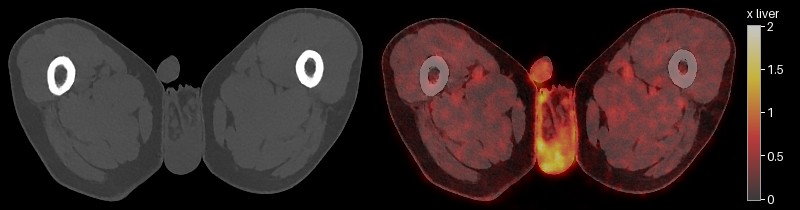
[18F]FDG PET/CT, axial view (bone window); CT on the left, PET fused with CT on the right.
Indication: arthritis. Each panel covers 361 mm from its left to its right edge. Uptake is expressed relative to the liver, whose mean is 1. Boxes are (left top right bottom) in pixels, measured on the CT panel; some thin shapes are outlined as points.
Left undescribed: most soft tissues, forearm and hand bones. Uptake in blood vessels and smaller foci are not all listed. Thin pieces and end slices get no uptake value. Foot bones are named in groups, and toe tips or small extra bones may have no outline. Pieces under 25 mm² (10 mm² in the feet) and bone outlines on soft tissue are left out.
Thighs.
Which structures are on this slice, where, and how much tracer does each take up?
[{"structure": "left femur", "location": "(296 47 324 88)", "uptake": "mean uptake 0.2 times the liver's"}, {"structure": "right femur", "location": "(47 54 75 96)", "uptake": "mean uptake 0.2 times the liver's"}]
An area of increased uptake lies between the thighs, covering (156 62 203 173); peak uptake 1.7 times the liver's mean.